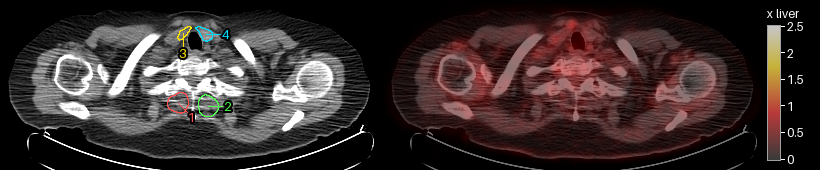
PET/CT with FDG, axial view; left: CT; right: fused PET/CT.
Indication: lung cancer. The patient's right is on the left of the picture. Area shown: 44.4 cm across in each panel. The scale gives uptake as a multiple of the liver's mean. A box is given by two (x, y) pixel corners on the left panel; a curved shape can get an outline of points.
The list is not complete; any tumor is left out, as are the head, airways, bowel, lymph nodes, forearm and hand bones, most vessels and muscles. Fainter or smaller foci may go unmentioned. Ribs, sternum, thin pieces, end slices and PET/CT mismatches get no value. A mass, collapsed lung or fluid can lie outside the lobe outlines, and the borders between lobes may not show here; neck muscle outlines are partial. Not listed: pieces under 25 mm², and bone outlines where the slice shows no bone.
Lower neck and top of the chest.
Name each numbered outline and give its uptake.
1: right paraspinal muscles, about 0.3 x liver
2: left paraspinal muscles, about 0.3 x liver
3: right lobe of the thyroid
4: left lobe of the thyroid
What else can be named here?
Left clavicle: (236, 41)-(255, 64)
Right clavicle: outline (149, 36) (155, 38) (138, 58) (123, 88) (113, 96) (106, 94) (133, 51)
Left humerus: (296, 60)-(332, 99); about 0.1 x liver
Right humerus: (55, 55)-(92, 94); about 0.2 x liver
Left scapula: (273, 83)-(306, 101) and (284, 111)-(304, 129); about 0.3 x liver
Right scapula: (60, 101)-(87, 117) and (98, 67)-(107, 79) and (85, 89)-(92, 95); about 0.4 x liver
Vertebrae (parts of two levels): (178, 59)-(207, 74) and (176, 79)-(185, 84) and (201, 79)-(220, 96) and (166, 85)-(177, 94) and (190, 107)-(195, 119); about 0.6 x liver
Right ribs: (144, 59)-(180, 75) and (149, 82)-(170, 94)
Left ribs: (208, 59)-(217, 67) and (228, 67)-(242, 76) and (212, 77)-(240, 95)